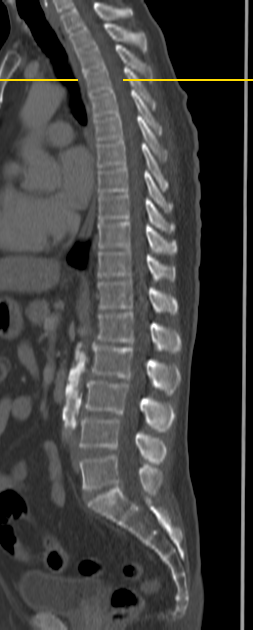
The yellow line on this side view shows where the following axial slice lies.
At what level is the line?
The line runs through the body of T4.
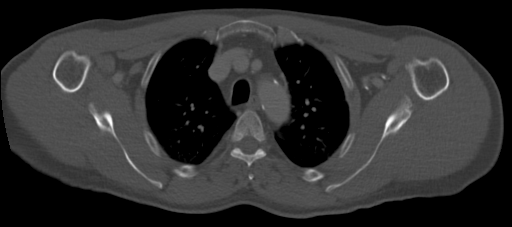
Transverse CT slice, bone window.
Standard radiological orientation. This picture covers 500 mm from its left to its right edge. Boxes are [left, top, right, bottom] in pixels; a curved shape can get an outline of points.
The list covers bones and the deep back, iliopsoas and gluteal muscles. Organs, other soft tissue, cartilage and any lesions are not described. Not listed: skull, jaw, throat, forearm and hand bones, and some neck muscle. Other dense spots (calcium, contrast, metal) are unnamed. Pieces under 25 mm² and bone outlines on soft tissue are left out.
Part of T3 at [247, 175, 253, 179]. T4: [232, 111, 263, 141] and [231, 148, 265, 164]. Left rib 2 at [337, 57, 353, 89]. Left rib 3 at [340, 134, 353, 156]. The left rib 4 is at [303, 170, 322, 181]. Right rib 2: [141, 53, 159, 87]. The right rib 3 is at [144, 133, 159, 155]. Right rib 4: [175, 165, 196, 176]. Sternum at [217, 20, 272, 37]. The left humerus is at [406, 57, 449, 100]. Right humerus: [52, 50, 91, 93]. The left scapula is at outline 405,96 412,104 412,111 399,130 381,142 371,160 357,174 327,190 329,185 342,182 370,158 388,117. Right scapula at outline 91,102 110,114 115,134 131,161 147,177 160,182 160,187 138,173 115,139 101,131 90,111. The left paraspinal muscles are at [255, 160, 282, 187]. Right paraspinal muscles: [212, 160, 245, 186].